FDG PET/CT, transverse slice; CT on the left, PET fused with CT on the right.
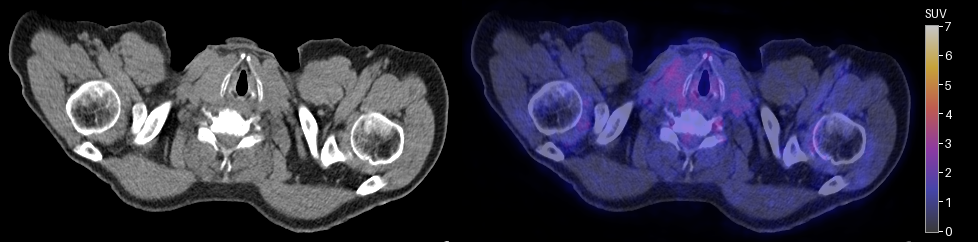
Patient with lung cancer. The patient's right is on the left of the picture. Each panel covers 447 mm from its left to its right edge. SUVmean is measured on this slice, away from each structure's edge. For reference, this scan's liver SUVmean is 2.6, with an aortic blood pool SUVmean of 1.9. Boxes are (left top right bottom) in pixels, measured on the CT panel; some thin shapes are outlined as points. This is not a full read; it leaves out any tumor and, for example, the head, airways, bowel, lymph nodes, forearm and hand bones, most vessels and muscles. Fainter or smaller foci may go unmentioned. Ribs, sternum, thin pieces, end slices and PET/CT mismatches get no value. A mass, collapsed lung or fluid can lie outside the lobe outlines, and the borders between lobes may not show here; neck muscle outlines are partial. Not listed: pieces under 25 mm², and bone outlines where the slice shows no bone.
Level of the lower cervical spine.
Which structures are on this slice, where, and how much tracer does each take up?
Outlined structures:
Left deep back muscles (part): (233 151 262 178); SUVmean 1.0
Right deep back muscles (part): (187 143 216 172); SUVmean 1.0
Left clavicle: (299 106 320 158); SUVmean 0.8
Right clavicle: (132 102 170 144); SUVmean 1.0
Left humerus: (351 112 403 164); SUVmean 0.8
Right humerus: (66 81 119 135); SUVmean 0.9
Left scapula: (320 136 353 166) and (358 175 384 194); SUVmean 1.0
Right scapula: (131 105 147 135) and (76 141 101 160); SUVmean 0.9
Cervical vertebrae (parts of two levels): (203 110 259 135) and (199 128 215 139) and (199 133 216 149) and (239 134 262 146); SUVmean 1.4